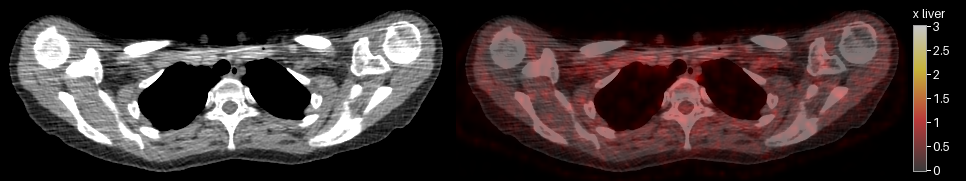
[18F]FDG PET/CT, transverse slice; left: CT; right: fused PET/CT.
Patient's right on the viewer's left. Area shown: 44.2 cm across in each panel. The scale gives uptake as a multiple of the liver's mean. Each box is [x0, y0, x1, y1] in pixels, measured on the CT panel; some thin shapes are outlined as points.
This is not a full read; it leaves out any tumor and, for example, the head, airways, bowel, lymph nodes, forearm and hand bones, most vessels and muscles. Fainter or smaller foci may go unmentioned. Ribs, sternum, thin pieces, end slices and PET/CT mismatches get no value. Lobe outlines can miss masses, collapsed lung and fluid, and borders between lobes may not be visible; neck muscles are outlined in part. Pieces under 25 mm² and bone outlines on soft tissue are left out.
Chest.
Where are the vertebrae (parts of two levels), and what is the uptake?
At [214, 79, 241, 89] and outline 237,90 241,90 244,103 258,113 243,116 235,125 233,149 228,149 230,133 227,127 218,118 207,118 205,114 216,107 214,99 217,93; mean uptake 0.6 times the liver's.
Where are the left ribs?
At [287, 68, 309, 84] and [245, 90, 253, 100] and [311, 94, 321, 107] and [300, 114, 316, 126].
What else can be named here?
Left humerus: [382, 22, 420, 64]; mean uptake 0.1 times the liver's
Right humerus: [33, 27, 70, 69]; mean uptake 0.1 times the liver's
Left deep back muscles: [236, 119, 266, 144]; mean uptake 0.4 times the liver's
Left scapula: [352, 37, 390, 76] and [315, 101, 363, 145] and [363, 87, 391, 114] and [349, 86, 362, 98]; mean uptake 0.4 times the liver's
Right scapula: [64, 48, 101, 82] and outline 58,92 70,94 83,119 107,137 110,143 85,134 58,97 and outline 100,93 107,96 114,104 117,111 117,119 124,126 139,134 141,139 140,143 135,140 125,138 122,135 118,126 119,123 116,120 116,114 113,112 115,111 111,110 105,104 99,95; mean uptake 0.4 times the liver's
Left upper lobe: [243, 61, 306, 117]; mean uptake 0.2 times the liver's
Right deep back muscles: [196, 121, 226, 144]; mean uptake 0.4 times the liver's
Right upper lobe: [142, 64, 219, 128]; mean uptake 0.2 times the liver's
Right clavicle: [124, 41, 168, 55]
Left clavicle: [295, 36, 330, 48]
Right ribs: [139, 70, 162, 87] and [206, 93, 213, 104] and [128, 102, 138, 118] and [140, 127, 156, 136]